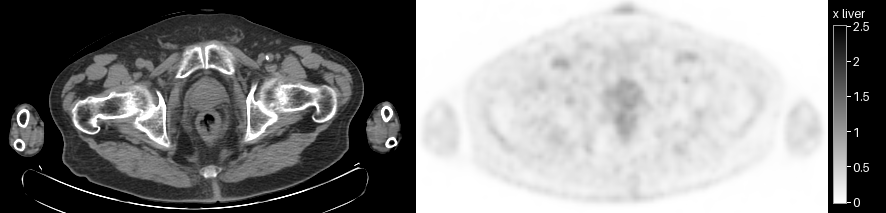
18F-FDG PET/CT, axial view; left: CT; right: PET, darker meaning more uptake.
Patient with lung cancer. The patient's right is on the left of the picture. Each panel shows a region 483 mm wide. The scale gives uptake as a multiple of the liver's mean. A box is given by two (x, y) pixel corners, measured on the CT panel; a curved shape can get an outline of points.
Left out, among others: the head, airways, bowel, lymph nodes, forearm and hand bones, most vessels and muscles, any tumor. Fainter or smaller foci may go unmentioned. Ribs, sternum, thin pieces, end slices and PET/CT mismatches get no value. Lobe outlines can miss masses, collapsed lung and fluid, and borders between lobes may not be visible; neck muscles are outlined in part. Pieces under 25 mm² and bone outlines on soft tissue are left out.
Pelvis.
| Structure | Location | Uptake |
|---|---|---|
| left femoral artery | (266, 53)-(273, 60) | - |
| right femoral artery | (136, 58)-(143, 66) | - |
| left femoral vein | (257, 54)-(264, 61) | - |
| right femoral vein | (145, 61)-(152, 68) | - |
| left gluteus maximus | (224, 132)-(316, 181) | mean uptake 0.3 times the liver's |
| right gluteus maximus | (91, 141)-(191, 186) | mean uptake 0.3 times the liver's |
| left iliopsoas | (281, 56)-(306, 80) | mean uptake 0.3 times the liver's |
| right iliopsoas | (106, 64)-(130, 85) | mean uptake 0.4 times the liver's |
| left acetabulum and ischium | (244, 84)-(277, 141) | mean uptake 0.2 times the liver's |
| left pubic bone | (205, 44)-(233, 74) | mean uptake 0.5 times the liver's |
| right acetabulum and ischium | (134, 93)-(169, 146) | mean uptake 0.3 times the liver's |
| right pubic bone | (176, 47)-(202, 77) | mean uptake 0.5 times the liver's |
| coccyx or lowest sacrum | (203, 166)-(216, 177) | - |
| left femur | (260, 78)-(336, 121) | mean uptake 0.2 times the liver's |
| right femur | (72, 85)-(153, 133) | mean uptake 0.2 times the liver's |